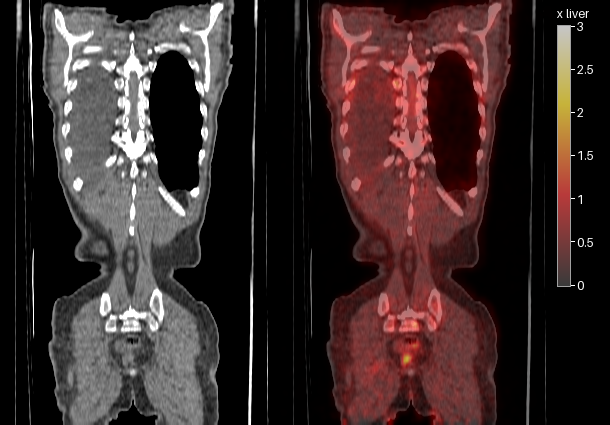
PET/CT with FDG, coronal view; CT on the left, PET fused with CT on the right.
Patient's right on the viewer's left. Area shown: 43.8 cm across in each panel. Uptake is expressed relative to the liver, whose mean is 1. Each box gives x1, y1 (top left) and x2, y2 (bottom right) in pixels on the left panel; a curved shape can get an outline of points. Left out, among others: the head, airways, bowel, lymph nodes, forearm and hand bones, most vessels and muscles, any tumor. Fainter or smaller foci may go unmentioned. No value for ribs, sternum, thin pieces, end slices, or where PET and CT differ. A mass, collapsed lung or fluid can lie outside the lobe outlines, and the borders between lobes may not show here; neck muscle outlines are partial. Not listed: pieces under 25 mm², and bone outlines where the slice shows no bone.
The plane lies in the back part of the trunk.
Left lower lobe x1=149 y1=50 x2=201 y2=190: mean uptake 0.2 times the liver's. Left deep back muscles, x1=133 y1=166 x2=176 y2=308 and x1=136 y1=34 x2=153 y2=61, mean uptake 0.6 times the liver's. Right deep back muscles x1=97 y1=166 x2=130 y2=243 and x1=111 y1=281 x2=126 y2=315 and x1=113 y1=37 x2=129 y2=61: mean uptake 0.5 times the liver's. Left gluteus maximus, x1=144 y1=300 x2=202 y2=424, mean uptake 0.4 times the liver's. The right gluteus maximus is at x1=72 y1=300 x2=119 y2=424, mean uptake 0.6 times the liver's. The left ilium is at x1=149 y1=287 x2=163 y2=321, mean uptake 0.9 times the liver's. Right ilium at x1=100 y1=294 x2=110 y2=315. The sacrum is at x1=119 y1=309 x2=157 y2=330 and x1=105 y1=316 x2=116 y2=330, mean uptake 1.1 times the liver's. Left scapula: outline 216,3 221,3 222,8 218,12 217,18 206,37 209,56 209,86 208,90 204,90 206,50 201,37 197,36 196,33 192,33 192,31 203,31 204,28 208,27 210,24 210,12 212,6 215,6 and x1=180 y1=25 x2=189 y2=33. The right scapula is at outline 56,9 57,12 61,12 64,27 69,34 74,34 75,37 80,37 81,34 88,34 89,31 91,34 84,43 75,43 72,47 67,83 64,83 64,69 69,55 69,47 60,31 57,30, mean uptake 0.7 times the liver's. The vertebrae (parts of 12 levels) are at x1=130 y1=31 x2=133 y2=40 and x1=130 y1=44 x2=134 y2=55 and x1=147 y1=50 x2=151 y2=52 and x1=125 y1=56 x2=139 y2=65 and x1=116 y1=66 x2=147 y2=74 and x1=125 y1=81 x2=127 y2=96 and x1=138 y1=84 x2=143 y2=99 and x1=125 y1=100 x2=129 y2=115 and x1=137 y1=100 x2=143 y2=115 and x1=125 y1=119 x2=127 y2=127 and x1=139 y1=119 x2=143 y2=127 and x1=116 y1=131 x2=147 y2=158 and x1=117 y1=156 x2=123 y2=165 and x1=143 y1=156 x2=149 y2=161 and x1=130 y1=162 x2=137 y2=177 and x1=122 y1=172 x2=123 y2=177 and x1=143 y1=172 x2=146 y2=177 and x1=132 y1=184 x2=135 y2=196 and x1=130 y1=203 x2=134 y2=218 and x1=130 y1=225 x2=133 y2=233, mean uptake 0.9 times the liver's. The right ribs are at x1=84 y1=47 x2=100 y2=52 and x1=73 y1=59 x2=86 y2=71 and x1=103 y1=62 x2=115 y2=71 and x1=115 y1=78 x2=123 y2=90 and x1=67 y1=81 x2=75 y2=93 and x1=118 y1=97 x2=124 y2=105 and x1=64 y1=103 x2=70 y2=115 and x1=117 y1=116 x2=124 y2=124 and x1=62 y1=125 x2=68 y2=136 and x1=112 y1=131 x2=118 y2=143 and x1=65 y1=147 x2=70 y2=161 and x1=106 y1=156 x2=115 y2=168 and x1=74 y1=178 x2=80 y2=190. Left ribs at x1=156 y1=44 x2=189 y2=52 and x1=189 y1=59 x2=198 y2=71 and x1=149 y1=62 x2=156 y2=71 and x1=143 y1=78 x2=149 y2=90 and x1=196 y1=81 x2=203 y2=96 and x1=144 y1=97 x2=148 y2=108 and x1=200 y1=103 x2=206 y2=121 and x1=143 y1=116 x2=150 y2=124 and x1=201 y1=128 x2=207 y2=140 and x1=146 y1=131 x2=152 y2=143 and x1=199 y1=150 x2=203 y2=165 and x1=150 y1=153 x2=156 y2=161 and x1=191 y1=187 x2=198 y2=196 and outline 159,187 163,187 163,190 167,191 169,196 184,209 184,215 178,215 178,212 169,205 167,200 164,199 160,193.